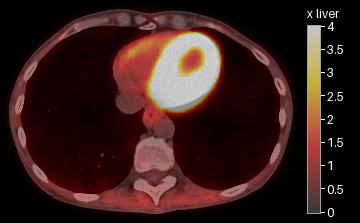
FDG PET/CT, transverse slice; fused image.
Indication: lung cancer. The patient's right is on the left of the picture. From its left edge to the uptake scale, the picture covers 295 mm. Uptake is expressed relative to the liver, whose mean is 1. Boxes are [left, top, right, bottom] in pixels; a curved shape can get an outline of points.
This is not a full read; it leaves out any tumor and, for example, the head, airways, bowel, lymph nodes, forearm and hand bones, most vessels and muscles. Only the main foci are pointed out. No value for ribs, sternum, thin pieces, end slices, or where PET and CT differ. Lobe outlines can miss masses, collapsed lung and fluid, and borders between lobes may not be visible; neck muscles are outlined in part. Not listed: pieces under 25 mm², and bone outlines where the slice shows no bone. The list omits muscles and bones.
Thoracic level.
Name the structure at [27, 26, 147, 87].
Right middle lobe, mean uptake 0.2 times the liver's.
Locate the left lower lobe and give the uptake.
At [167, 60, 278, 189]; mean uptake 0.3 times the liver's.
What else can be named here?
Right atrium: [114, 66, 138, 92]
Right lower lobe: [22, 70, 144, 193]; mean uptake 0.3 times the liver's
Aorta: [153, 117, 173, 138]; mean uptake 0.6 times the liver's
Inferior vena cava: [116, 93, 143, 113]; mean uptake 0.6 times the liver's
Right ventricle: [124, 33, 193, 85]; mean uptake 2.4 times the liver's
Myocardium: outline 195,36 205,37 217,47 220,54 217,80 198,100 185,105 170,105 157,95 154,85 173,54; above 4 times the liver's mean, the top of the scale
Left ventricle: [170, 43, 213, 95]; above 4 times the liver's mean, the top of the scale
Left upper lobe: outline 201,28 229,37 257,59 242,62 221,75 219,48 209,36 199,32; mean uptake 0.3 times the liver's
Focal uptake in the chest, near the midline, next to the right lower lobe and the aorta, at [145, 110, 158, 120]: peak uptake 1.6 times the liver's mean.